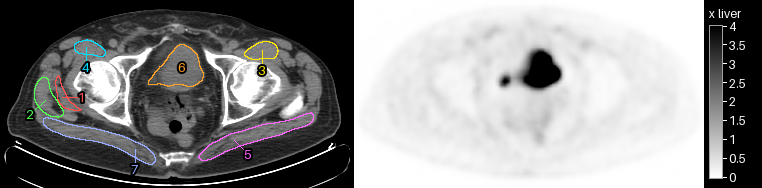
PET/CT with FDG, axial slice; left: CT; right: PET, darker meaning more uptake.
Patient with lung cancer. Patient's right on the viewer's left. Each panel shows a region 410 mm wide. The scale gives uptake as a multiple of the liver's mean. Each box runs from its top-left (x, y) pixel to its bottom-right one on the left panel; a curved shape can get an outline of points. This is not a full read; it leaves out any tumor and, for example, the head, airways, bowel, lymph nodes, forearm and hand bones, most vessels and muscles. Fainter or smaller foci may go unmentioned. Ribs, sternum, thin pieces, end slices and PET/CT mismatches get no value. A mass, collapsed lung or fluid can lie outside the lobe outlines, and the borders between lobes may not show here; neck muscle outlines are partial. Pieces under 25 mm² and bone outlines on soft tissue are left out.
Pelvic level.
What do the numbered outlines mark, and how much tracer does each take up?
1: right gluteus minimus
2: right gluteus medius, mean uptake 0.4 times the liver's
3: left iliopsoas, mean uptake 0.3 times the liver's
4: right iliopsoas, mean uptake 0.4 times the liver's
5: left gluteus maximus, mean uptake 0.3 times the liver's
6: urinary bladder, peak above 4 times the liver's mean, the top of the scale
7: right gluteus maximus, mean uptake 0.3 times the liver's
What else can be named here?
Left femoral artery: (229, 40) to (238, 48)
Right femoral artery: (109, 40) to (116, 47)
Left femoral vein: (222, 45) to (231, 53)
Right femoral vein: (116, 45) to (124, 53)
Left hip bone around the acetabulum: outline (207, 52) (236, 56) (245, 61) (235, 75) (229, 77) (229, 81) (234, 84) (240, 96) (263, 104) (255, 113) (222, 125) (225, 115) (223, 78) (208, 61); mean uptake 0.2 times the liver's
Right hip bone around the acetabulum: outline (148, 49) (150, 50) (142, 63) (128, 76) (126, 101) (130, 123) (126, 125) (111, 121) (92, 108) (90, 105) (93, 102) (108, 97) (116, 86) (116, 75) (107, 63) (115, 57) (136, 56); mean uptake 0.4 times the liver's
Coccyx or lowest sacrum: (162, 152) to (191, 164)
Left femur: (231, 61) to (281, 104) and (284, 96) to (301, 115); mean uptake 0.1 times the liver's
Right femur: (73, 61) to (120, 102); mean uptake 0.2 times the liver's
Increased uptake in or close to the urinary bladder lies at (146, 76) to (156, 86) and (165, 49) to (207, 89); brightest of these: peak above 4 times the liver's mean, the top of the scale.